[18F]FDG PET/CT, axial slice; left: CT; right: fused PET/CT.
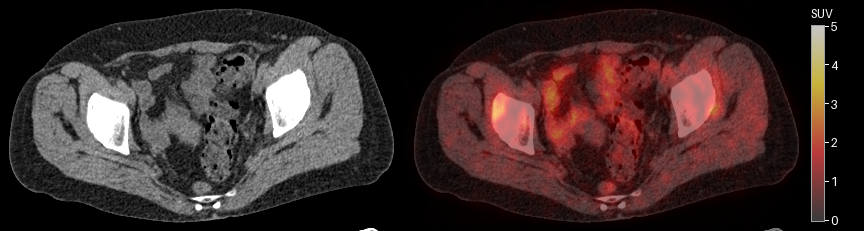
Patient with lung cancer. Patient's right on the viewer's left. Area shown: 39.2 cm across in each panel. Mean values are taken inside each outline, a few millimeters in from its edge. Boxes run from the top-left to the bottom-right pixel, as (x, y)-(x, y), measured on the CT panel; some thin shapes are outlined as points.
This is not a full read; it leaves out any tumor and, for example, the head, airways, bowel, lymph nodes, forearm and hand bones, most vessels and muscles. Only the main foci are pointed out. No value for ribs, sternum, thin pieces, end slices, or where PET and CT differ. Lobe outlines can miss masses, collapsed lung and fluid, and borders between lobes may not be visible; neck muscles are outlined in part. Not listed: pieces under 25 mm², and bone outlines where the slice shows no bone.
Pelvic level.
On this slice:
- Left external iliac or femoral artery: (258, 62)-(268, 74)
- Right external iliac or femoral artery: (116, 79)-(126, 88)
- Left external iliac or femoral vein: (252, 72)-(261, 92)
- Right external iliac or femoral vein: (124, 86)-(134, 101)
- Left gluteus maximus: outline (356, 122) (357, 145) (351, 154) (296, 172) (252, 200) (236, 198) (249, 176) (281, 153) (299, 142); SUVmean 0.8
- Right gluteus maximus: outline (42, 146) (67, 155) (101, 159) (148, 176) (165, 192) (180, 199) (184, 209) (176, 211) (149, 198) (67, 174) (48, 162) (42, 154); SUVmean 0.7
- Left gluteus medius: (312, 58)-(358, 131); SUVmean 1.0
- Right gluteus medius: (33, 92)-(80, 154); SUVmean 0.7
- Left gluteus minimus: outline (319, 61) (328, 75) (328, 94) (317, 118) (301, 128) (315, 94) (318, 80) (316, 64); SUVmean 1.3
- Right gluteus minimus: outline (65, 95) (71, 96) (75, 112) (101, 146) (92, 145) (79, 137) (64, 117) (62, 102); SUVmean 0.7
- Left iliopsoas: (264, 41)-(311, 80); SUVmean 1.0
- Right iliopsoas: (79, 69)-(124, 101); SUVmean 0.9
- Left ilium and acetabulum: (266, 69)-(309, 137); SUVmean 1.1
- Right ilium and acetabulum: (87, 93)-(129, 154); SUVmean 1.4
- Sacrum: (192, 195)-(218, 209) and (225, 190)-(234, 195)